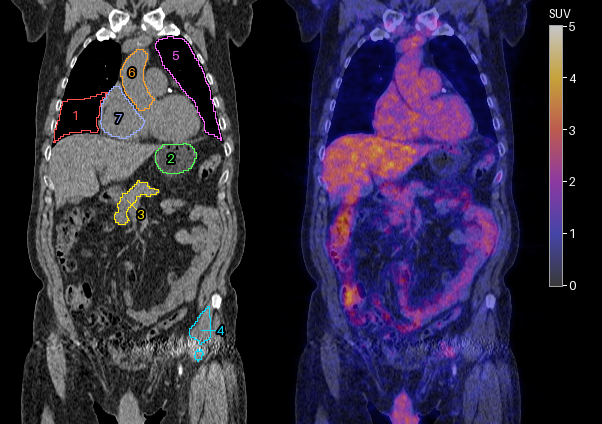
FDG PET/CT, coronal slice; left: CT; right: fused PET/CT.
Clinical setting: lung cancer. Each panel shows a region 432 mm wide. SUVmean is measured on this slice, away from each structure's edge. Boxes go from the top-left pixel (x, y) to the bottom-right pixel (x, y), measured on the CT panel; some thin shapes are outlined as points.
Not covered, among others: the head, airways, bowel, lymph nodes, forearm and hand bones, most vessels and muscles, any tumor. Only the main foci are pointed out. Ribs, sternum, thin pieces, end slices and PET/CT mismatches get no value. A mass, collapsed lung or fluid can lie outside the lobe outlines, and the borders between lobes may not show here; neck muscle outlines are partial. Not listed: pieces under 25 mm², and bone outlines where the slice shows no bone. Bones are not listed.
The plane lies in the front part of the trunk.
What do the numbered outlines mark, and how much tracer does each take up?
1: middle lobe of the right lung, mean SUV 0.6, well below the liver
2: stomach with its contents, mean SUV 0.9, well below the liver
3: pancreas, mean SUV 1.6, below the liver
4: left iliopsoas muscle, mean SUV 0.7
5: upper lobe of the left lung, mean SUV 0.6, well below the liver
6: aorta, mean SUV 2.2, below the liver
7: right atrium, mean SUV 2.2, below the liver
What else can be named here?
Gallbladder: (68, 195) to (80, 203)
Liver: (49, 133) to (161, 207); mean SUV 2.6
Upper lobe of the right lung: (63, 41) to (119, 100); mean SUV 0.6, well below the liver
Heart muscle: outline (167, 94) (183, 94) (191, 99) (199, 118) (199, 127) (196, 134) (184, 140) (162, 140) (150, 132) (147, 116) (154, 122) (156, 128) (169, 135) (182, 135) (193, 127) (193, 116) (183, 100) (176, 98) (166, 104) (159, 102) (159, 99); mean SUV 1.9, below the liver
Left ventricle: (148, 99) to (193, 134); mean SUV 2.1, below the liver
Right ventricle: (140, 122) to (145, 132)
Left femoral artery: (178, 364) to (182, 374)
Portal or splenic vein: (97, 167) to (102, 172)
Pulmonary artery: (146, 68) to (166, 93); mean SUV 2.2, below the liver